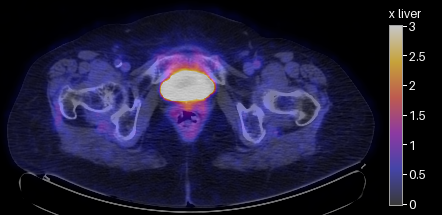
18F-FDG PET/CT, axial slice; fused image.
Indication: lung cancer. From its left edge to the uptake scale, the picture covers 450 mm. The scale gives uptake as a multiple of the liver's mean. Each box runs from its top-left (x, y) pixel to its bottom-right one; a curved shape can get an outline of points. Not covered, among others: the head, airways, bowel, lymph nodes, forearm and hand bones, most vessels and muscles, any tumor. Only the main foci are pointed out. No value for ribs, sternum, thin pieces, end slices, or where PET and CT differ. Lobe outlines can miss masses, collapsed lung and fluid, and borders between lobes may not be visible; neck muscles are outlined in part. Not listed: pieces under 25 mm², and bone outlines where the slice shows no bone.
Pelvic level.
On this slice:
- Urinary bladder: (160, 60) to (211, 99); peak above 3 times the liver's mean, the top of the scale
- Left femoral artery: (253, 60) to (260, 68)
- Right femoral artery: (114, 59) to (121, 67)
- Left femoral vein: (243, 63) to (253, 73)
- Right femoral vein: (121, 63) to (129, 70)
- Left gluteus maximus: (217, 129) to (314, 169); mean uptake 0.3 times the liver's
- Right gluteus maximus: (57, 121) to (162, 169); mean uptake 0.3 times the liver's
- Left iliopsoas: (262, 63) to (288, 87); mean uptake 0.4 times the liver's
- Right iliopsoas: (89, 60) to (115, 77); mean uptake 0.5 times the liver's
- Left ischium: (236, 103) to (265, 143); mean uptake 0.5 times the liver's
- Left superior pubic ramus: (202, 56) to (225, 84)
- Right acetabulum and ischium: (110, 96) to (140, 140); mean uptake 0.4 times the liver's
- Right pubic bone: (144, 56) to (177, 83); mean uptake 0.6 times the liver's
- Left femur: (262, 88) to (319, 125); mean uptake 0.3 times the liver's
- Right femur: (59, 81) to (126, 118); mean uptake 0.3 times the liver's